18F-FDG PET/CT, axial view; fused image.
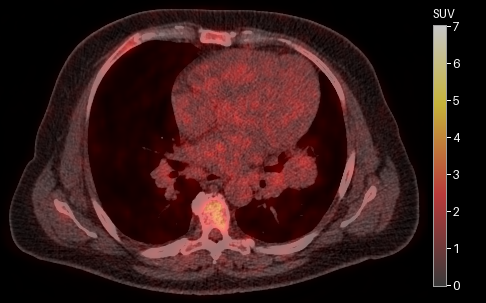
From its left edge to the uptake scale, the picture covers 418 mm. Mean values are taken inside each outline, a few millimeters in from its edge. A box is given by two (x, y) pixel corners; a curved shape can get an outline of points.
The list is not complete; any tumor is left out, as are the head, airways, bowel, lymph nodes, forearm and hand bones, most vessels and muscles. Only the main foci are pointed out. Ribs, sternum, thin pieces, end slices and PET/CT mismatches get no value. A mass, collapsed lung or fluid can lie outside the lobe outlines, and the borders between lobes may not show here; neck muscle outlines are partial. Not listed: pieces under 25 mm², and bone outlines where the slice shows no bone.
Chest.
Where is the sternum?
At (200, 30)-(231, 45).
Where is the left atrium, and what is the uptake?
At (197, 123)-(266, 171); mean SUV 1.6.
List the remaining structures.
Middle lobe of the right lung: (89, 41)-(195, 169); mean SUV 0.5
Right ventricle: (201, 50)-(276, 98); mean SUV 1.4
Left ribs: outline (292, 44) (311, 53) (322, 62) (339, 84) (343, 93) (343, 101) (326, 73) and (340, 153)-(354, 200) and outline (312, 233) (314, 235) (305, 246) (297, 251) (282, 254) (257, 251) (243, 240) (250, 239) (256, 245) (265, 247) (286, 246)
Lower lobe of the left lung: (236, 186)-(335, 242); mean SUV 0.8
Right ribs: outline (136, 33) (142, 41) (119, 55) (101, 76) (87, 117) (90, 92) (99, 70) (110, 56) and (93, 203)-(118, 240) and (144, 238)-(188, 257)
Vertebrae (parts of two levels): (181, 195)-(249, 254) and (210, 250)-(220, 258); mean SUV 2.7
Left ventricle: (236, 67)-(308, 139); mean SUV 1.6
Right atrium: (172, 73)-(218, 133); mean SUV 1.5
Upper lobe of the left lung: (300, 73)-(345, 191) and (270, 160)-(284, 170); mean SUV 0.5
Right paraspinal muscles: (167, 250)-(209, 271); mean SUV 1.0
Left paraspinal muscles: (221, 252)-(262, 269); mean SUV 0.8
Aorta: (224, 179)-(252, 206) and (218, 109)-(231, 120); mean SUV 1.6
Lower lobe of the right lung: (92, 167)-(198, 243) and (172, 161)-(182, 168); mean SUV 0.6
Left scapula: (341, 187)-(375, 226)
Heart muscle: outline (282, 58) (301, 60) (310, 68) (320, 97) (316, 113) (305, 131) (293, 141) (273, 147) (272, 139) (291, 129) (306, 109) (309, 90) (305, 77) (294, 66) (288, 66) (279, 70) (254, 100) (242, 101) (239, 96) (266, 66); mean SUV 1.3
Right scapula: (54, 200)-(95, 236)